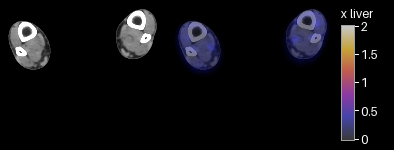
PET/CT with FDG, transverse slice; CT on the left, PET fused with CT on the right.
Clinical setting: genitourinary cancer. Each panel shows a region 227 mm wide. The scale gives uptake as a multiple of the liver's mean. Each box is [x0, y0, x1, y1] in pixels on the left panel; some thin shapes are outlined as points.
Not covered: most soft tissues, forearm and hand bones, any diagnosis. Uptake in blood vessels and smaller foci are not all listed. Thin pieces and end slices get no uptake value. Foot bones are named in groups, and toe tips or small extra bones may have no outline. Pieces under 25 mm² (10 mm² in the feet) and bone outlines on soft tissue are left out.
Lower legs.
[{"structure": "left fibula", "location": "[140, 33, 150, 42]"}, {"structure": "right fibula", "location": "[16, 46, 25, 56]"}, {"structure": "left tibia", "location": "[127, 10, 145, 29]", "uptake": "mean uptake 0.1 times the liver's"}, {"structure": "right tibia", "location": "[18, 22, 36, 41]", "uptake": "mean uptake 0.1 times the liver's"}]